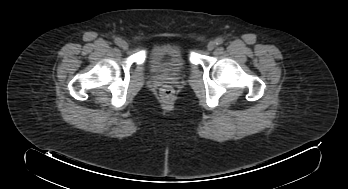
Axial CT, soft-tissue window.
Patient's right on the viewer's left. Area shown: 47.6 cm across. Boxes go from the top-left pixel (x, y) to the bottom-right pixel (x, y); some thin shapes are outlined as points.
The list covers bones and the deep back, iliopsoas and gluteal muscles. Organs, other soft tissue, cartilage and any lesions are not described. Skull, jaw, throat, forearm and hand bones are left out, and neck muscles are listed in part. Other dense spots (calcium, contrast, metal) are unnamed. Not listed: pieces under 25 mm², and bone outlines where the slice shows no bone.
The slice passes through the pelvis.
Left acetabulum, superior pubic ramus and ischium: outline (190, 53) (215, 59) (208, 70) (208, 76) (225, 89) (215, 106) (207, 104) (203, 68) (200, 64) (195, 64) (190, 60). Right acetabulum, superior pubic ramus and ischium: outline (141, 51) (145, 52) (145, 58) (140, 63) (133, 62) (130, 65) (125, 98) (123, 103) (116, 107) (112, 103) (112, 93) (109, 87) (118, 79) (124, 79) (122, 61). Left femur: (212, 58) to (264, 100). The right femur is at (69, 59) to (119, 100). Left gluteus maximus at (199, 97) to (275, 139). Right gluteus maximus at (59, 100) to (134, 136). Right gluteus medius at (58, 69) to (67, 85). The left iliopsoas is at (216, 40) to (246, 62). The right iliopsoas is at (93, 39) to (114, 54).